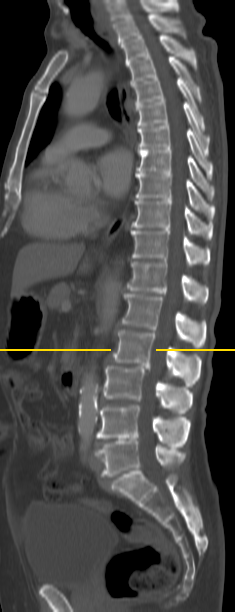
Sagittal CT along the spine; the yellow line, broken over the vertebra, marks the level of the next picture.
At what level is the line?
The slice is at L2.
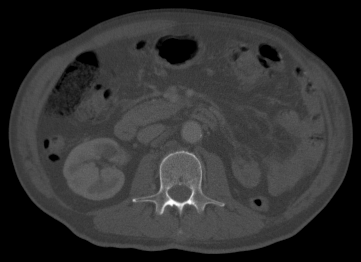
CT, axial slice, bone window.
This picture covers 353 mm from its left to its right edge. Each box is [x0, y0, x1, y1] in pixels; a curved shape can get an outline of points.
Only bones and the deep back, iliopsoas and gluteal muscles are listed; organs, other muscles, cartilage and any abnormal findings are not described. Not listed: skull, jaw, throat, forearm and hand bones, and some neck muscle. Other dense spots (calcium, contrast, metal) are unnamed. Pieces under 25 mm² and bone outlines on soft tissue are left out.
Structures:
L2 vertebra: outline 181,150 197,156 201,165 201,192 207,198 223,202 223,206 207,203 199,212 193,204 184,204 181,211 175,204 167,204 158,214 153,201 133,201 134,198 155,195 161,189 159,165 162,159
Left deep back muscles: [185, 207, 258, 238]
Right deep back muscles: [97, 205, 175, 235]
Left psoas: [204, 153, 227, 194]
Right psoas: [133, 155, 152, 192]